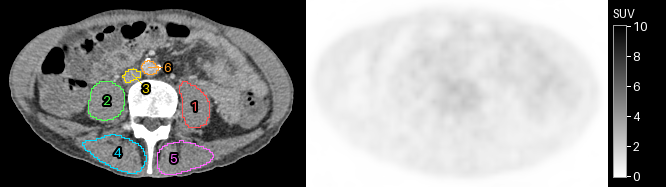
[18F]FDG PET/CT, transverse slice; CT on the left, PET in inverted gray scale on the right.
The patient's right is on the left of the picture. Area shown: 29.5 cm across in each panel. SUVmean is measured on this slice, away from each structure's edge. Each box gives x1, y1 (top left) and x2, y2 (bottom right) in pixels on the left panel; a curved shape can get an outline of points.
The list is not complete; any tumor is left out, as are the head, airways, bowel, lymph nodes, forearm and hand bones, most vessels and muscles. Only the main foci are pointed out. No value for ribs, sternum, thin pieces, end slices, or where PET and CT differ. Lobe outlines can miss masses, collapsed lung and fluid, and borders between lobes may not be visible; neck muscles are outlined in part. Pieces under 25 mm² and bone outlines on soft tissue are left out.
Abdominal level.
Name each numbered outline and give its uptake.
1: left psoas muscle, mean SUV 0.8
2: right psoas muscle, mean SUV 1.0
3: IVC
4: right paraspinal muscles, mean SUV 0.8
5: left paraspinal muscles, mean SUV 0.7
6: aorta
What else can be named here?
Vertebra: x1=128 y1=80 x2=176 y2=116 and outline 131,123 143,126 150,132 161,126 169,126 167,136 157,139 153,145 150,173 147,142 144,137 137,137 132,127 125,127; mean SUV 1.8